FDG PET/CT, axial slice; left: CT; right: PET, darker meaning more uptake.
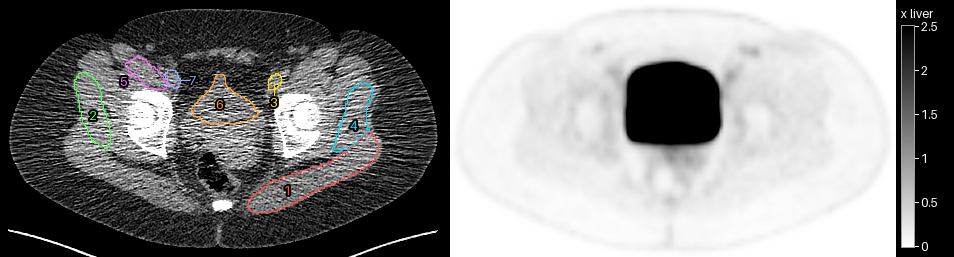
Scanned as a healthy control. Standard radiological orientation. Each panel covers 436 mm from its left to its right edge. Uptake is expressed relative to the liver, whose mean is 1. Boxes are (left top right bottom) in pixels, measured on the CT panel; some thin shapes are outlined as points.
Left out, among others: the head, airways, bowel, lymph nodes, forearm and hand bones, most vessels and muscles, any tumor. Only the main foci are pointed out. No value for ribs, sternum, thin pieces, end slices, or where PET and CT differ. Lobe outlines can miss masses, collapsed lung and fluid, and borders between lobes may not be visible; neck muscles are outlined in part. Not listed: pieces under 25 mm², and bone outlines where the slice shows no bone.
The slice passes through the pelvis.
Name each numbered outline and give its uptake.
1: left gluteus maximus, mean uptake 0.2 times the liver's
2: right gluteus medius, mean uptake 0.3 times the liver's
3: left external iliac or femoral vein
4: left gluteus medius, mean uptake 0.3 times the liver's
5: right iliopsoas, mean uptake 0.3 times the liver's
6: urinary bladder, peak above 2.5 times the liver's mean, the top of the scale
7: right external iliac or femoral vein
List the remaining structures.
Left external iliac or femoral artery: (281 67 289 75)
Right external iliac or femoral artery: (158 66 166 74)
Right gluteus maximus: outline 81,123 99,152 122,166 155,173 172,181 194,200 195,208 189,212 165,208 76,165 68,147; mean uptake 0.2 times the liver's
Left gluteus minimus: (322 84 343 146)
Right gluteus minimus: (108 98 127 142)
Left iliopsoas: (284 58 326 91); mean uptake 0.3 times the liver's
Left ilium and acetabulum: (275 93 320 157); mean uptake 0.4 times the liver's
Right ilium and acetabulum: (128 90 172 158); mean uptake 0.4 times the liver's
Coccyx or lowest sacrum: (213 200 232 211)
Left femur: (292 103 321 129); mean uptake 0.1 times the liver's
Right femur: (125 102 153 126); mean uptake 0.2 times the liver's
Increased uptake in or close to the urinary bladder lies at (176 62 270 144); peak above 2.5 times the liver's mean, the top of the scale. The bladder's area of uptake on PET is larger than its outline on the CT.